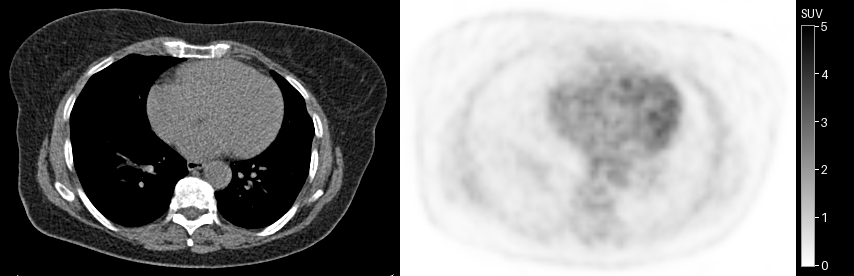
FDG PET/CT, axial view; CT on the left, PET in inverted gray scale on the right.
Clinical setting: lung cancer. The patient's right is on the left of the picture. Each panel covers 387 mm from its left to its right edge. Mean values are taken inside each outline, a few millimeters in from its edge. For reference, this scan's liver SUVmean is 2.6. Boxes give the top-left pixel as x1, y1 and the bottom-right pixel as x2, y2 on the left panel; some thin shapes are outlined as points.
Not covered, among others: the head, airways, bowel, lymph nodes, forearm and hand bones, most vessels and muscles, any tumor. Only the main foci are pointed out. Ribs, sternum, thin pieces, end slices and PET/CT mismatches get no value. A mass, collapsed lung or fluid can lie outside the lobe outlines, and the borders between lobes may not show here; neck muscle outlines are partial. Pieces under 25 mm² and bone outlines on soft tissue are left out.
Thoracic level.
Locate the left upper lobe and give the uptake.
At x1=264 y1=71 x2=314 y2=152; SUVmean 0.5, well below the liver.
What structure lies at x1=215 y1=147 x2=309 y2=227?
Left lower lobe, SUVmean 0.6, well below the liver.
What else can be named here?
Vertebra: x1=173 y1=178 x2=212 y2=207 and x1=173 y1=218 x2=211 y2=232; SUVmean 1.3
Left scapula: x1=314 y1=191 x2=321 y2=198
Right middle lobe: x1=70 y1=55 x2=180 y2=135; SUVmean 0.4, well below the liver
Sternum: x1=178 y1=42 x2=214 y2=57
Left deep back muscles: x1=195 y1=227 x2=239 y2=246; SUVmean 0.9
Aorta: x1=204 y1=161 x2=231 y2=189; SUVmean 1.8, below the liver
Myocardium: outline 255,76 262,76 276,85 282,98 282,120 266,146 252,154 240,154 235,145 256,141 269,126 273,109 269,90 258,84 234,100 209,101 230,85; SUVmean 2.2, below the liver
Right ribs: x1=89 y1=59 x2=111 y2=74 and x1=64 y1=96 x2=74 y2=120 and x1=66 y1=142 x2=72 y2=170 and x1=80 y1=192 x2=117 y2=231 and x1=167 y1=202 x2=175 y2=219
Left atrium: x1=178 y1=121 x2=234 y2=158; SUVmean 1.7, below the liver
Right deep back muscles: x1=144 y1=225 x2=185 y2=244; SUVmean 0.7
Right scapula: x1=56 y1=183 x2=73 y2=200
Right ventricle: x1=180 y1=59 x2=257 y2=104; SUVmean 1.7, below the liver
Left ribs: x1=287 y1=78 x2=308 y2=98 and x1=314 y1=116 x2=322 y2=137 and x1=309 y1=151 x2=317 y2=181 and x1=210 y1=204 x2=218 y2=222 and x1=257 y1=207 x2=296 y2=235
Right atrium: x1=147 y1=82 x2=197 y2=140; SUVmean 1.8, below the liver
Right lower lobe: x1=70 y1=116 x2=186 y2=226; SUVmean 0.6, well below the liver
Left ventricle: x1=204 y1=85 x2=272 y2=143; SUVmean 2.1, below the liver